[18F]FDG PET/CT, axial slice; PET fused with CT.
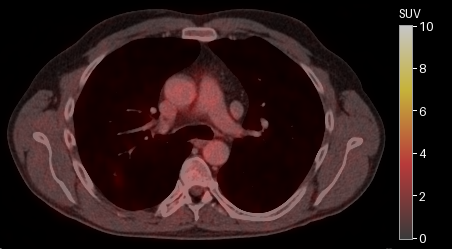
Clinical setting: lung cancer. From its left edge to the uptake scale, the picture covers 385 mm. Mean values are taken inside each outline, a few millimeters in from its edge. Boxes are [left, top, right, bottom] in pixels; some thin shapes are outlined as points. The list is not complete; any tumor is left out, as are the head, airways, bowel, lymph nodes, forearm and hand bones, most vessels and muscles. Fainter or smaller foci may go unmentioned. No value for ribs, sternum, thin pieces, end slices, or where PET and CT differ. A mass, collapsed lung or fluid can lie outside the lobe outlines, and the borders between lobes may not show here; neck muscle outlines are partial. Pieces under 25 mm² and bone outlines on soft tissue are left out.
The slice passes through the chest.
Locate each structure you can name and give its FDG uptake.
[{"structure": "left lower lobe", "location": "[218, 145, 304, 212]", "uptake": "SUVmean 0.6"}, {"structure": "right lower lobe", "location": "outline 186,143 190,145 190,152 180,163 173,189 159,203 142,209 124,209 104,195 104,190 167,171 180,158", "uptake": "SUVmean 0.6"}, {"structure": "left upper lobe", "location": "[211, 39, 324, 175]", "uptake": "SUVmean 0.5"}, {"structure": "right upper lobe", "location": "[74, 39, 199, 190]", "uptake": "SUVmean 0.6"}, {"structure": "aorta", "location": "[164, 77, 196, 106] and [203, 140, 230, 164]", "uptake": "SUVmean 2.1"}, {"structure": "pulmonary artery", "location": "[195, 76, 237, 132]", "uptake": "SUVmean 2.0"}, {"structure": "left deep back muscles", "location": "[201, 207, 230, 226]", "uptake": "SUVmean 1.0"}, {"structure": "right deep back muscles", "location": "[163, 207, 191, 226]", "uptake": "SUVmean 1.2"}, {"structure": "left scapula", "location": "outline 354,137 360,138 361,143 349,150 338,177 321,199 316,202 318,196 332,182 339,171 347,143"}, {"structure": "right scapula", "location": "outline 35,132 39,132 47,138 51,149 53,171 64,184 72,199 68,197 54,178 49,164 49,151 43,143 34,138 33,134"}, {"structure": "sternum", "location": "[183, 27, 214, 41]"}, {"structure": "vertebrae (parts of two levels)", "location": "[181, 157, 213, 186] and [163, 185, 190, 215] and [203, 191, 211, 201] and [189, 204, 203, 218]", "uptake": "SUVmean 1.8"}, {"structure": "right ribs", "location": "[80, 56, 103, 84] and [64, 99, 73, 119] and [64, 130, 74, 147] and [74, 160, 96, 198] and [155, 182, 182, 215]"}, {"structure": "left ribs", "location": "[301, 65, 322, 92] and [326, 111, 333, 130] and [315, 145, 327, 169] and outline 215,182 227,201 249,213 267,213 284,204 297,191 304,188 304,192 287,212 276,218 237,218 212,194 211,186"}]